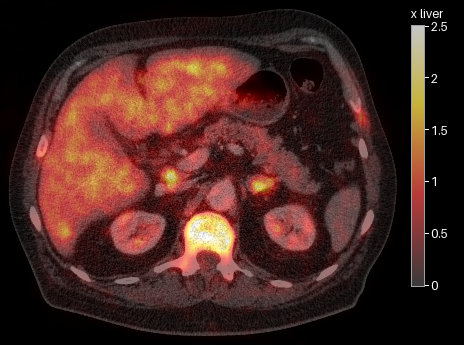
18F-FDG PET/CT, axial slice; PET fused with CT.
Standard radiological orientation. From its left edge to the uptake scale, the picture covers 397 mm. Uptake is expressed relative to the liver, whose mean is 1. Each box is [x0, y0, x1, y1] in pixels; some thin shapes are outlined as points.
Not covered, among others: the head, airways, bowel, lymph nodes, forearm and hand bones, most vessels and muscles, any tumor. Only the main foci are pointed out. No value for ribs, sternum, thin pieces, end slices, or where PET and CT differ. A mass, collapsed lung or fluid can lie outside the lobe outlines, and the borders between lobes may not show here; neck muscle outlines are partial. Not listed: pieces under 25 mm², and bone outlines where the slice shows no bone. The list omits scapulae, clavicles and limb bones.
Abdominal level.
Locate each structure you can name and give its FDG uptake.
Anatomy and uptake:
Left adrenal: [246, 175, 274, 192]; about 1.4 x liver
Left kidney: [264, 204, 315, 249]; about 0.7 x liver
Right kidney: [110, 212, 165, 254]; about 0.7 x liver
Liver: [38, 46, 260, 256]; here 1.0 times the whole liver's mean
Pancreas: outline 223,117 260,127 270,137 280,138 282,146 308,167 309,177 319,183 319,189 311,194 293,191 276,180 275,174 264,171 256,163 255,150 247,148 240,140 219,136 215,142 201,142 204,129; about 0.5 x liver
Spleen: [324, 184, 360, 251]
Stomach with its contents: [219, 69, 289, 125]; about 0.4 x liver
Aorta: [207, 181, 234, 209]; about 0.5 x liver
IVC: [167, 178, 191, 191]
Portal or splenic vein: [176, 147, 208, 171] and [227, 144, 243, 156]; about 0.7 x liver
Left paraspinal muscles: [213, 277, 283, 306]; about 0.2 x liver
Right paraspinal muscles: [122, 274, 200, 305]; about 0.2 x liver
Vertebra: outline 204,212 215,213 228,221 234,233 232,260 239,269 248,270 251,276 235,269 232,279 227,279 218,268 221,257 214,249 201,249 195,253 198,268 188,276 184,276 180,266 155,271 155,267 183,256 186,252 184,229 195,215; about 1.9 x liver
Right ribs: [36, 135, 46, 156] and [30, 207, 40, 229] and [72, 267, 89, 280] and [116, 278, 137, 283]
Left ribs: [348, 93, 360, 111] and [360, 140, 366, 156] and [361, 210, 372, 232] and [316, 264, 337, 279] and [272, 281, 291, 286]